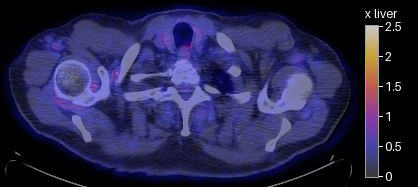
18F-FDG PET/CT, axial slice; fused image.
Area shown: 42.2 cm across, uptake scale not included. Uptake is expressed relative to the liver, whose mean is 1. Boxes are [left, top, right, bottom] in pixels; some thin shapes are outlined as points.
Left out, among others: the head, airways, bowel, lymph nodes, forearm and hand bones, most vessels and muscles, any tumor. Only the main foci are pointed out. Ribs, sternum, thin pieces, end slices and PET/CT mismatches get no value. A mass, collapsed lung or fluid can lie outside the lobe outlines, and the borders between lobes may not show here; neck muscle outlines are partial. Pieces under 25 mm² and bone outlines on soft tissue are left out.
The slice passes through the thoracic inlet.
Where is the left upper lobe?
At [215, 70, 231, 92].
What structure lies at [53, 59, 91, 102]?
Right humerus, mean uptake 0.3 times the liver's.
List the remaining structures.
Left ribs: [228, 66, 240, 76] and [204, 86, 218, 93] and [231, 93, 248, 102]
Right thyroid lobe: [163, 26, 173, 51]
Left thyroid lobe: [194, 26, 201, 44]
Right deep back muscles: [154, 101, 179, 130]; mean uptake 0.4 times the liver's
Vertebrae (parts of three levels): [176, 61, 185, 64] and [171, 64, 198, 83] and outline 170,87 183,101 188,101 197,88 210,97 208,100 198,101 189,110 187,135 181,134 183,117 179,104 172,99 155,99 160,92; mean uptake 0.4 times the liver's
Right clavicle: [117, 45, 137, 82]
Left scapula: outline 264,86 270,99 278,99 283,93 294,105 300,107 284,114 290,128 277,139 271,150 266,145 279,133 282,116 259,107 258,96; mean uptake 0.3 times the liver's
Left clavicle: [218, 34, 234, 52]
Left deep back muscles: [191, 104, 215, 133]; mean uptake 0.5 times the liver's
Right scapula: outline 99,68 107,75 109,96 90,105 75,103 89,89 94,93 100,89 102,82 98,74 and [72, 115, 90, 140]
Right ribs: [158, 69, 170, 75] and [131, 74, 154, 81] and [126, 88, 161, 100]
Left humerus: [283, 71, 313, 107]; mean uptake 0.2 times the liver's